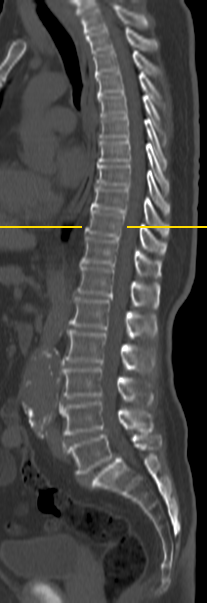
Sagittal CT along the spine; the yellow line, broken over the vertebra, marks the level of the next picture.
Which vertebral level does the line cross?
The slice is at T10.
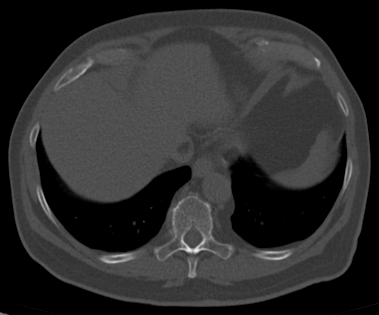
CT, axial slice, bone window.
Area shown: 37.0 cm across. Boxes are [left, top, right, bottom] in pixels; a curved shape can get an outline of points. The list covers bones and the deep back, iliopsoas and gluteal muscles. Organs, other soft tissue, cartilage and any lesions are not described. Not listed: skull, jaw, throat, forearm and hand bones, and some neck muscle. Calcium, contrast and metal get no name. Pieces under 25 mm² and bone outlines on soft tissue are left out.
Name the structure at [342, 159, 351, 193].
Left 9th rib.
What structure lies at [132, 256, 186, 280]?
Right deep back muscles.
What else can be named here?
Right 10th rib: [101, 251, 140, 263]
Right 7th rib: [55, 69, 78, 90]
T10 vertebra: [156, 196, 231, 260]
Left deep back muscles: [198, 256, 261, 281]
Part of T9: [187, 256, 197, 277]
Left 10th rib: [252, 250, 291, 260]
Right 8th rib: [30, 124, 38, 147]
Left 8th rib: [338, 93, 348, 115]
Right 9th rib: [38, 187, 57, 226]